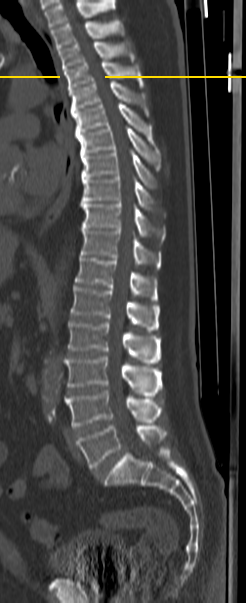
The yellow line on this side view shows where the following axial slice lies.
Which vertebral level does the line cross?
The slice is at T4.
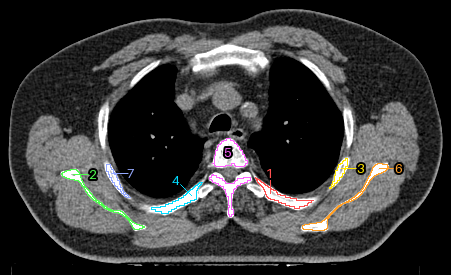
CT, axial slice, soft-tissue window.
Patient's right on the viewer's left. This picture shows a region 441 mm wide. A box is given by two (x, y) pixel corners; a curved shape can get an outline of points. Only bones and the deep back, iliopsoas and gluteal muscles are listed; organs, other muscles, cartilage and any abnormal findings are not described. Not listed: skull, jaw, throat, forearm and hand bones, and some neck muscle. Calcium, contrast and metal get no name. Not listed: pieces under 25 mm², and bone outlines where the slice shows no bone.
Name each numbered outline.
1: left 5th rib
2: right scapula
3: left 4th rib
4: right 5th rib
5: T4 vertebra
6: left scapula
7: right 4th rib
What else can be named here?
Part of T5: (248, 184)-(262, 196) and (200, 184)-(211, 196) and (237, 172)-(248, 177)
Left 2nd rib: (303, 60)-(330, 88)
Left 3rd rib: (345, 110)-(351, 146)
Right 2nd rib: (131, 61)-(157, 86)
Right 3rd rib: (98, 106)-(107, 148)
Sternum: (198, 44)-(257, 69)
Left deep back muscles: (235, 189)-(265, 216)
Right deep back muscles: (192, 189)-(225, 217)